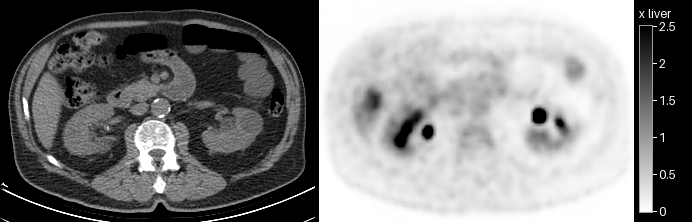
FDG PET/CT, axial slice; left: CT; right: PET, darker meaning more uptake.
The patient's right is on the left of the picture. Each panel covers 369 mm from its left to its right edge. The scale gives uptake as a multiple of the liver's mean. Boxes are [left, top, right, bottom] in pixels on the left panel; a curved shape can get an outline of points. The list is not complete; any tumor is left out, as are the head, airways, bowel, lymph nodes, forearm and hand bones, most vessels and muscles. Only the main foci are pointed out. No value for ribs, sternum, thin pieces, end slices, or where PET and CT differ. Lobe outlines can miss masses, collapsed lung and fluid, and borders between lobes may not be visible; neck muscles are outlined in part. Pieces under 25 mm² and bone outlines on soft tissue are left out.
Abdomen.
Anatomy and uptake:
Left kidney: [202, 108, 261, 151]
Right kidney: [64, 103, 114, 155]; mean uptake 1.8 times the liver's
Liver: [32, 71, 63, 148]; mean uptake on this slice 1.1 times the whole liver's mean
Pancreas: [125, 77, 157, 99]; mean uptake 0.8 times the liver's
Aorta: [151, 98, 169, 115]; mean uptake 0.9 times the liver's
Inferior vena cava: [130, 102, 147, 114]
Left deep back muscles: [167, 164, 220, 199]; mean uptake 0.3 times the liver's
Right deep back muscles: [96, 169, 152, 200]; mean uptake 0.3 times the liver's
Left psoas: [174, 123, 186, 151]
Right psoas: [124, 128, 135, 157]
Vertebrae (parts of two levels): [135, 121, 178, 170] and [146, 162, 153, 170] and [163, 162, 170, 169] and [154, 178, 164, 192]; mean uptake 0.8 times the liver's
Right rib: [52, 158, 58, 165]
On PET there is increased uptake at [214, 108, 226, 123] and [237, 119, 244, 127], in or next to the left kidney (brightest of these: peak over 2.5 x liver, where the scale ends). Increased uptake in or close to the right kidney lies at [75, 113, 101, 147] and [103, 125, 113, 138]; brightest of these: peak over 2.5 x liver, where the scale ends.